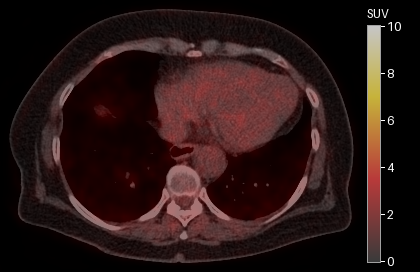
FDG PET/CT, axial view; fused image.
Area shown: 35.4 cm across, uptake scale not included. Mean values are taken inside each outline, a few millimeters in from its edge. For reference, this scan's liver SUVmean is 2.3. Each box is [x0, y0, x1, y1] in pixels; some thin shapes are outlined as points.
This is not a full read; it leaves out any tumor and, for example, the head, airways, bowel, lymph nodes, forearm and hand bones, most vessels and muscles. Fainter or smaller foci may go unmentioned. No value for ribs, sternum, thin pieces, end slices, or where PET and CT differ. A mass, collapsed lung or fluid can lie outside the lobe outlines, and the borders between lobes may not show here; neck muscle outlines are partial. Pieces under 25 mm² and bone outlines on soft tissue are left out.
The slice passes through the chest.
Outlined structures:
Liver: [97, 107, 103, 113]
Left lower lobe: [208, 140, 309, 219]; SUVmean 0.8, well below the liver
Right lower lobe: [61, 101, 175, 220]; SUVmean 0.7, well below the liver
Right middle lobe: [65, 52, 155, 119]; SUVmean 0.4, well below the liver
Left upper lobe: [282, 103, 310, 146]
Myocardium: outline 265,74 284,75 294,81 298,89 297,105 266,142 249,149 228,148 219,134 236,141 249,140 260,134 287,105 291,97 290,87 280,80 265,80 248,86 218,112 215,126 208,116 208,107 234,83; SUVmean 1.4, below the liver
Right atrium: [154, 83, 204, 134]; SUVmean 1.6, below the liver
Left ventricle: [216, 81, 290, 140]; SUVmean 1.6, below the liver
Right ventricle: [179, 61, 267, 109]; SUVmean 1.6, below the liver
Aorta: [194, 146, 226, 177]; SUVmean 1.4, below the liver
Inferior vena cava: [159, 121, 187, 142]
Left deep back muscles: [190, 215, 233, 239]; SUVmean 1.1
Right deep back muscles: [138, 215, 180, 239]; SUVmean 1.3
Sternum: [190, 51, 199, 55]
Vertebrae (parts of two levels): [167, 166, 198, 183] and [191, 198, 201, 208] and [168, 200, 178, 208] and [168, 209, 200, 225]
Right ribs: [61, 83, 73, 103] and [53, 137, 58, 160] and [139, 190, 168, 220] and outline 70,194 97,220 119,228 111,230 85,217 71,202 68,197
Left ribs: [305, 87, 317, 105] and [311, 129, 318, 148] and [267, 175, 306, 222] and [200, 189, 230, 220]